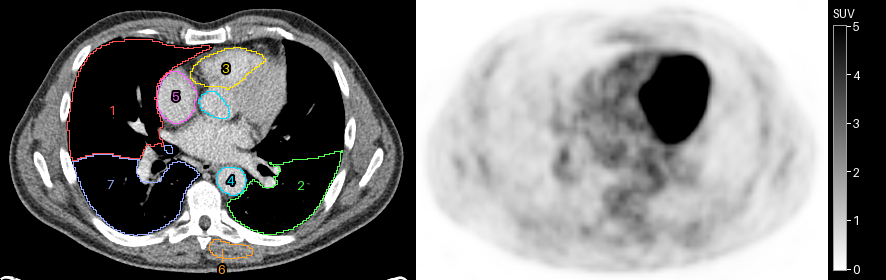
PET/CT with FDG, axial slice; left: CT; right: PET, darker meaning more uptake.
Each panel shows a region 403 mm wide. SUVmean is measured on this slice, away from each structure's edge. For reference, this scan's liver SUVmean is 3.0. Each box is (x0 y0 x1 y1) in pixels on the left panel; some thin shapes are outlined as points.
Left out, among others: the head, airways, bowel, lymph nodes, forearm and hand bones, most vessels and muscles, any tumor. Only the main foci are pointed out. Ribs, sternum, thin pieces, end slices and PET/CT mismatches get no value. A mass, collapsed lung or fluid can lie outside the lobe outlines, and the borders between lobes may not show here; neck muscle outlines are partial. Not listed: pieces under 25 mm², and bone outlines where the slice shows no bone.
Chest.
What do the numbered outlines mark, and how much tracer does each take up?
1: right middle lobe, SUVmean 0.8, well below the liver
2: left lower lobe, SUVmean 1.1, well below the liver
3: right ventricle, SUVmean 3.5, above the liver
4: aorta, SUVmean 2.6, similar to the liver
5: right atrium, SUVmean 2.4, below the liver
6: left deep back muscles, SUVmean 1.1
7: right lower lobe, SUVmean 1.1, well below the liver
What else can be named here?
Left upper lobe: (255 41 343 163); SUVmean 0.8, well below the liver
Myocardium: (229 61 289 127); above SUV 5, the top of the scale
Left atrium: (181 119 246 158); SUVmean 2.5, below the liver
Left ventricle: (258 81 274 104) and (229 96 237 110)
Right deep back muscles: (157 238 199 258); SUVmean 1.1
Left scapula: (360 149 382 185)
Right scapula: (34 153 50 186)
Sternum: (185 29 224 44)
Vertebrae (parts of two levels): (169 182 242 241) and (198 238 209 247); SUVmean 2.1
Right ribs: (72 47 88 69) and (61 94 69 121) and (61 150 75 183) and (179 210 188 221) and outline 96,219 126,236 152,236 172,226 175,228 157,243 123,244 110,240 98,227
Left ribs: (335 64 348 95) and (344 119 354 149) and (324 171 343 210) and outline 223,210 232,221 247,230 265,236 289,236 291,240 279,244 252,243 222,220